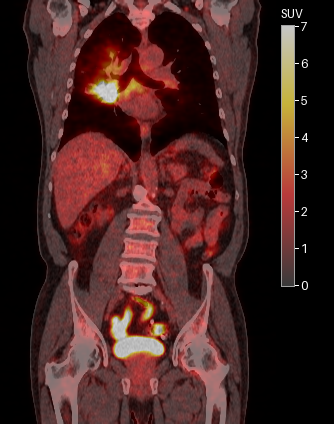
[18F]FDG PET/CT, coronal slice; fused image.
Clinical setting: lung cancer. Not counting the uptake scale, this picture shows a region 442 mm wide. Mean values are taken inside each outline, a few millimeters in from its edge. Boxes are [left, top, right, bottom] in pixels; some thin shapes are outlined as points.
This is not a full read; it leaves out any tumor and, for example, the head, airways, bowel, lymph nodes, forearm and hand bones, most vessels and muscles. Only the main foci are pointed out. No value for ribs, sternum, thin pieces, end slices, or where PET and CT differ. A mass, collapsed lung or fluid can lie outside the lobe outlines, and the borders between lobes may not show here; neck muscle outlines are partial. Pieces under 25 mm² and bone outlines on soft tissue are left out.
The plane lies in the middle of the trunk.
On this slice:
- Left adrenal gland: [161, 165, 169, 179]
- Right adrenal gland: [118, 159, 128, 177]
- Urinary bladder: [112, 336, 163, 357]; peak over SUV 7, where the scale ends
- Right kidney: [100, 212, 105, 222]
- Liver: [53, 133, 122, 228]; SUVmean about 2.1
- Left lower lobe: [151, 90, 226, 153]; SUVmean about 0.4, well below the liver
- Right lower lobe: [59, 92, 140, 158]; SUVmean about 0.5, well below the liver
- Left upper lobe: [148, 13, 213, 102]; SUVmean about 0.5, well below the liver
- Right upper lobe: [74, 13, 140, 93]; SUVmean about 0.9, below the liver
- Pancreas: [170, 165, 186, 179]; SUVmean about 1.9, similar to the liver
- Spleen: outline 184,137 193,137 198,141 204,141 209,144 215,155 221,159 222,164 217,164 196,147 178,147 175,149 175,143
- Stomach: [165, 154, 168, 157]
- Left atrium: [129, 96, 156, 117]; SUVmean about 1.8, similar to the liver
- Aorta: [140, 152, 157, 196] and [143, 47, 162, 67]; SUVmean about 1.7, below the liver
- Left iliac vein: outline 155,287 160,289 164,299 172,308 172,312 174,313 174,322 172,324 169,320 163,300 152,294; SUVmean about 1.4, below the liver
- Right iliac vein: [107, 285, 120, 314]; SUVmean about 1.1, below the liver
- Portal and splenic vein: [168, 165, 171, 168]
- Pulmonary artery: [153, 68, 175, 83]; SUVmean about 1.9, similar to the liver
- Left gluteus medius: [213, 280, 235, 354]; SUVmean about 0.6
- Right gluteus medius: [38, 274, 66, 363]; SUVmean about 0.6
- Left gluteus minimus: outline 210,302 213,302 216,311 216,333 224,343 226,354 222,354 220,347 209,335; SUVmean about 0.6
- Right gluteus minimus: outline 65,298 69,298 72,311 71,333 61,352 56,357 53,357 65,327; SUVmean about 0.7
- Left iliopsoas: [159, 221, 205, 325]; SUVmean about 0.8
- Right iliopsoas: [73, 212, 125, 324]; SUVmean about 0.8
- Left ilium and acetabulum: outline 205,263 210,265 213,270 213,284 211,285 207,324 204,332 208,340 205,344 200,344 199,342 191,344 185,350 178,352 177,363 173,365 172,351 174,341 183,326 202,305 207,292 206,278 203,271; SUVmean about 1.3
- Left pubic bone: [150, 377, 157, 393]
- Right ilium and acetabulum: outline 70,261 75,261 76,263 72,280 74,294 78,305 97,328 104,341 106,365 103,365 101,352 96,352 90,346 73,346 70,344 75,335 70,293 67,284 67,266; SUVmean about 1.3
- Right inferior pubic (ischiopubic) ramus: [121, 377, 129, 393]
- Sacrum: [123, 285, 150, 294]; SUVmean about 1.2
- Right clavicle: [77, 0, 88, 7]
- Left femur: [181, 343, 228, 423]; SUVmean about 0.8
- Right femur: [45, 343, 99, 423]; SUVmean about 0.7
- Left humerus: [210, 0, 236, 14]; SUVmean about 0.3
- Right humerus: [47, 0, 70, 20]; SUVmean about 0.4
- Left scapula: [210, 6, 229, 27] and [195, 0, 202, 8]; SUVmean about 1.0
- Right scapula: [53, 15, 71, 37] and [79, 4, 86, 16]; SUVmean about 1.1
- Vertebrae (parts of 7 levels): [148, 0, 152, 1] and [115, 0, 164, 18] and [132, 19, 148, 27] and outline 140,189 144,191 142,198 154,206 157,206 159,211 158,209 134,207 133,204 142,200 139,196 138,198 135,196 136,191 and [125, 214, 159, 235] and [122, 238, 157, 260] and [118, 263, 155, 284]; SUVmean about 2.1
- Right ribs: [105, 2, 116, 16] and [84, 30, 91, 38] and [74, 49, 78, 55] and [70, 64, 74, 70] and [67, 79, 71, 87] and [65, 94, 69, 102] and [62, 111, 66, 119] and [58, 129, 62, 138] and [51, 152, 54, 160] and [49, 182, 50, 190]
- Left ribs: [165, 2, 179, 12] and [192, 24, 201, 31] and [205, 41, 209, 50] and [210, 56, 215, 65] and [213, 71, 217, 80] and [216, 88, 221, 97] and [219, 109, 224, 119] and [223, 129, 227, 140] and [231, 154, 235, 164] and [234, 191, 238, 198]
Increased uptake in or close to the urinary bladder lies at [111, 315, 163, 357]; peak over SUV 7, where the scale ends.
Increased uptake in the chest, right of the midline, next to the right upper lobe and the right lower lobe covers [87, 47, 146, 104] (peak over SUV 7, where the scale ends). Focal uptake in the chest, near the midline, next to the aorta, at [140, 66, 145, 68]: peak SUV 3.3 in this picture.
Further areas of uptake in the abdomen or pelvis: [136, 298, 152, 318], [151, 325, 163, 335] and [124, 308, 131, 314]; highest among them: peak over SUV 7, where the scale ends.